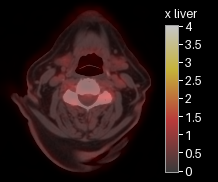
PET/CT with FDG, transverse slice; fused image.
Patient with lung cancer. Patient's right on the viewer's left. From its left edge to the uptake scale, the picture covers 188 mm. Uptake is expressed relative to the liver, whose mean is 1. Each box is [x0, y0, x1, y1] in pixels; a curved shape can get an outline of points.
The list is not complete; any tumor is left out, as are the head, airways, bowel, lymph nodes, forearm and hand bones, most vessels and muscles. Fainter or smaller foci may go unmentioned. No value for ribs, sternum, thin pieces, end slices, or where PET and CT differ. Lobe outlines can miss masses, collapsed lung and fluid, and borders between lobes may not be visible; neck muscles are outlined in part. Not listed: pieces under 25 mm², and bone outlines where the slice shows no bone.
Middle of the neck.
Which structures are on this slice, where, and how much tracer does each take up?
Cervical vertebrae (parts of two levels): [78, 79, 96, 93] and outline 78,85 82,91 82,93 77,93 76,94 76,98 83,106 89,107 88,108 86,108 76,103 70,103 67,102 65,101 63,98 63,96 67,90 69,90 75,93 77,90 77,86 and [93, 85, 98, 93] and [99, 92, 110, 98] and [90, 98, 110, 107].